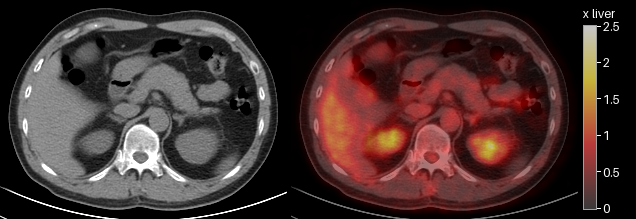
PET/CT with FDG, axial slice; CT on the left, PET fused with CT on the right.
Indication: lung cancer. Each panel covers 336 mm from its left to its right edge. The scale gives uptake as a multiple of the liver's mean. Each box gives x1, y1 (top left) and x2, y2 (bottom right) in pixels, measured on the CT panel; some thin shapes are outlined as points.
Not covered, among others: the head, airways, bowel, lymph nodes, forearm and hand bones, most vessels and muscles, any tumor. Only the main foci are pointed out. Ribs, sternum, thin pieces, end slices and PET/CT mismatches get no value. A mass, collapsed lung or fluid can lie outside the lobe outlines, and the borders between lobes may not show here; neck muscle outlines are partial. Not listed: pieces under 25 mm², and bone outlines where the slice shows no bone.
Abdominal level.
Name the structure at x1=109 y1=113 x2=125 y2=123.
Right adrenal gland.
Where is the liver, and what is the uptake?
At x1=28 y1=53 x2=98 y2=175; mean uptake on this slice 0.9 times the whole liver's mean.
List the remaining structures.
Inferior vena cava: x1=114 y1=103 x2=139 y2=116; mean uptake 0.8 times the liver's
Vertebra: x1=118 y1=125 x2=162 y2=175; mean uptake 0.6 times the liver's
Left deep back muscles: x1=142 y1=174 x2=202 y2=199; mean uptake 0.3 times the liver's
Right deep back muscles: x1=81 y1=173 x2=135 y2=196; mean uptake 0.4 times the liver's
Left kidney: x1=175 y1=129 x2=218 y2=164; mean uptake 1.4 times the liver's
Gallbladder: x1=77 y1=48 x2=94 y2=61
Right kidney: x1=83 y1=129 x2=113 y2=153
Portal and splenic vein: x1=131 y1=89 x2=148 y2=100
Right ribs: x1=34 y1=60 x2=42 y2=71 and x1=25 y1=86 x2=30 y2=97 and x1=23 y1=120 x2=26 y2=134 and x1=42 y1=164 x2=54 y2=175 and x1=89 y1=168 x2=108 y2=180
Left ribs: x1=251 y1=64 x2=258 y2=73 and x1=259 y1=88 x2=264 y2=99 and x1=259 y1=120 x2=263 y2=134 and x1=224 y1=166 x2=239 y2=178 and x1=166 y1=167 x2=185 y2=181
Left adrenal gland: x1=173 y1=113 x2=186 y2=125
Spleen: x1=222 y1=157 x2=236 y2=169
Pancreas: outline 160,65 172,67 182,74 200,108 212,107 218,111 188,114 186,110 175,105 172,95 163,85 135,89 137,81 147,70; mean uptake 0.6 times the liver's
Stomach: x1=113 y1=37 x2=185 y2=78; mean uptake 0.3 times the liver's
Aorta: x1=149 y1=108 x2=168 y2=130; mean uptake 0.8 times the liver's